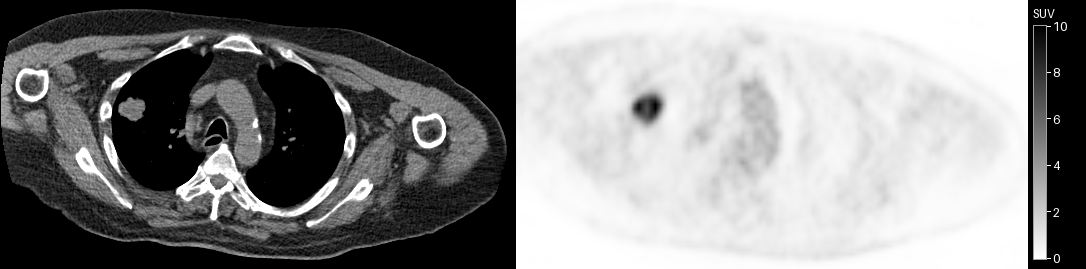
18F-FDG PET/CT, axial view; left: CT; right: PET, darker meaning more uptake.
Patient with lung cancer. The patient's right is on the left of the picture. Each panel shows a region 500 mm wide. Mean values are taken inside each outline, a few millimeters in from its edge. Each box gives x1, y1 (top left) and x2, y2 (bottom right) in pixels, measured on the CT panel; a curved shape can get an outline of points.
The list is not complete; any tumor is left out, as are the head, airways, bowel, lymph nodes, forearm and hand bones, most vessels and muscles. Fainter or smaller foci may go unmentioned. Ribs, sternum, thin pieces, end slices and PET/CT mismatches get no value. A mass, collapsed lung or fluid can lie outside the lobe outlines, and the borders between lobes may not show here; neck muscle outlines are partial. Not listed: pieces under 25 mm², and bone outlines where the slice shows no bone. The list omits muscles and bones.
Chest.
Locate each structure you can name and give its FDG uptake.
Lower lobe of the left lung x1=248 y1=161 x2=319 y2=206: mean SUV 0.6. The upper lobe of the left lung is at x1=260 y1=65 x2=344 y2=186, mean SUV 0.6. Upper lobe of the right lung x1=114 y1=50 x2=210 y2=189: mean SUV 0.8. Aorta, x1=217 y1=79 x2=260 y2=164, mean SUV 2.5.
A focus of increased uptake lies in the right lung field, in or next to the upper lobe of the right lung, at x1=116 y1=93 x2=146 y2=124; peak above the display maximum of SUV 10.